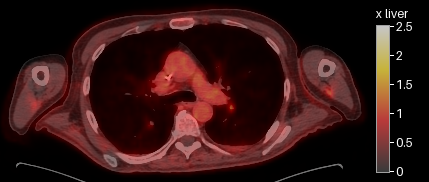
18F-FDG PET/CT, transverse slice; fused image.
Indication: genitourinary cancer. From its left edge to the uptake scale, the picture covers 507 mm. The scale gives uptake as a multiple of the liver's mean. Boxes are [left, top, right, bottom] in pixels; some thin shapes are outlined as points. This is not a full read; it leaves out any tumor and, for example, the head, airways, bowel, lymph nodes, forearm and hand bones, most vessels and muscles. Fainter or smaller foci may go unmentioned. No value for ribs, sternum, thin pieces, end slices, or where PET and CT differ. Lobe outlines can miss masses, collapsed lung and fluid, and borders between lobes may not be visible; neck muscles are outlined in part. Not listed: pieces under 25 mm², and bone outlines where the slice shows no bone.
The slice passes through the chest.
[{"structure": "left lower lobe", "location": "[205, 106, 276, 146]", "uptake": "mean uptake 0.2 times the liver's"}, {"structure": "right lower lobe", "location": "[97, 106, 175, 153]", "uptake": "mean uptake 0.2 times the liver's"}, {"structure": "left upper lobe", "location": "[181, 26, 282, 111]", "uptake": "mean uptake 0.2 times the liver's"}, {"structure": "right upper lobe", "location": "[90, 30, 180, 119]", "uptake": "mean uptake 0.2 times the liver's"}, {"structure": "aorta", "location": "[166, 53, 196, 78] and [192, 101, 213, 121]", "uptake": "mean uptake 0.9 times the liver's"}, {"structure": "pulmonary artery", "location": "[194, 75, 216, 100]", "uptake": "mean uptake 1.0 times the liver's"}, {"structure": "left deep back muscles", "location": "[192, 149, 215, 163]", "uptake": "mean uptake 0.5 times the liver's"}, {"structure": "right deep back muscles", "location": "[163, 151, 184, 163]", "uptake": "mean uptake 0.5 times the liver's"}, {"structure": "left humerus", "location": "[318, 59, 335, 76]", "uptake": "mean uptake 0.3 times the liver's"}, {"structure": "right humerus", "location": "[32, 66, 49, 85]", "uptake": "mean uptake 0.3 times the liver's"}, {"structure": "left scapula", "location": "outline 286,126 290,127 287,135 266,153 263,153 263,151 275,141"}, {"structure": "right scapula", "location": "[104, 154, 116, 166]"}, {"structure": "sternum", "location": "[170, 17, 193, 29]"}, {"structure": "vertebra", "location": "[175, 114, 199, 138] and [175, 143, 200, 157]", "uptake": "mean uptake 0.6 times the liver's"}, {"structure": "right ribs", "location": "[121, 27, 139, 36] and [92, 44, 103, 60] and [84, 77, 90, 95] and [87, 111, 97, 133] and outline 173,134 175,140 158,158 131,163 118,154 131,157 146,156 165,145"}, {"structure": "left ribs", "location": "[226, 20, 246, 28] and [266, 38, 278, 53] and [284, 79, 288, 100] and [263, 122, 277, 143] and [200, 136, 227, 153]"}]